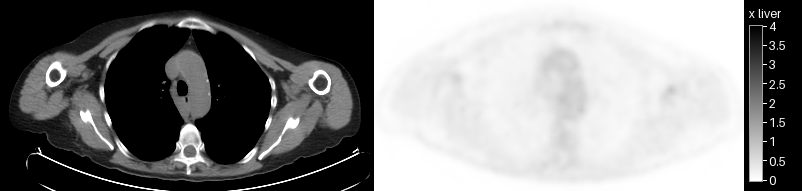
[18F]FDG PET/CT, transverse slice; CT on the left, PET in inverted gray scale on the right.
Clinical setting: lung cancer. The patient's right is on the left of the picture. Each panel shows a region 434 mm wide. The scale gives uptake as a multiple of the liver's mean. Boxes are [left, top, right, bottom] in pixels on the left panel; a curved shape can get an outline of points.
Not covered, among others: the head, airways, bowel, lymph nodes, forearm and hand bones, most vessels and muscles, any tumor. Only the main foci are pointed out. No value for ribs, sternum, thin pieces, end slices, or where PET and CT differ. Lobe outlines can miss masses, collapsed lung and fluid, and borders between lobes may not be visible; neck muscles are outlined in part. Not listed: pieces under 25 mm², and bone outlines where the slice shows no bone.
Chest.
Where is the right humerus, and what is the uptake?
At [46, 62, 65, 86]; about 0.3 x liver.
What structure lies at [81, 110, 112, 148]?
Right scapula.
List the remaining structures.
Upper lobe of the right lung: [104, 25, 188, 147]; about 0.2 x liver
Left paraspinal muscles: [193, 163, 209, 173]
Left scapula: outline 290,118 298,118 296,125 288,128 279,141 260,158 260,154 279,138
Left humerus: [308, 69, 330, 94]; about 0.3 x liver
Right ribs: [141, 20, 154, 29] and [106, 43, 121, 68] and [100, 86, 104, 101] and [105, 113, 111, 126] and [116, 140, 128, 156] and [175, 143, 179, 152]
Right paraspinal muscles: [167, 162, 184, 171]
Left ribs: [244, 47, 255, 59] and [270, 79, 274, 90] and [271, 97, 275, 107] and [265, 117, 270, 129] and [200, 144, 205, 155] and [241, 148, 256, 162]
Lower lobe of the left lung: [197, 118, 257, 163]; about 0.2 x liver
Sternum: [179, 17, 209, 29]
Aorta: [179, 52, 210, 118]; about 0.7 x liver
Lower lobe of the right lung: [129, 118, 182, 160]; about 0.2 x liver
Upper lobe of the left lung: [193, 31, 270, 136]; about 0.2 x liver
Vertebrae (parts of two levels): [182, 125, 197, 133] and [171, 131, 208, 165] and [187, 166, 189, 173]